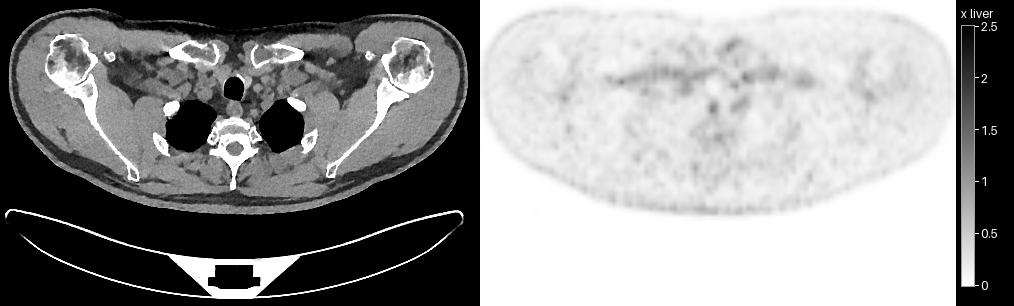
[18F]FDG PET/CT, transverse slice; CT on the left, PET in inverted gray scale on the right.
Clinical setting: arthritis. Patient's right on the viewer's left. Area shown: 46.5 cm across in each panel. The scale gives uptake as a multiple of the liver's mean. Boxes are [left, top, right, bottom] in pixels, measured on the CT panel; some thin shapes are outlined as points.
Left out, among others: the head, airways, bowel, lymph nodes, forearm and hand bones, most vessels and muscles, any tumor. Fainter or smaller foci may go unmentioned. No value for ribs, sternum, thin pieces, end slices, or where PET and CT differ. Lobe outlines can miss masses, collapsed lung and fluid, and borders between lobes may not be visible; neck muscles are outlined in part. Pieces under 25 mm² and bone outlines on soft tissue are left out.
The slice passes through the thoracic inlet.
Upper lobe of the left lung [259, 100, 304, 152]: about 0.2 x liver. Upper lobe of the right lung, [165, 100, 215, 152], about 0.2 x liver. Left lobe of the thyroid: [231, 67, 252, 86]. The right lobe of the thyroid is at [213, 66, 232, 83]. Left paraspinal muscles [239, 158, 269, 186]: about 0.4 x liver. The right paraspinal muscles are at [196, 158, 229, 184], about 0.4 x liver. The left clavicle is at [251, 44, 302, 66], about 0.4 x liver. Right clavicle [170, 41, 218, 65]: about 0.4 x liver. Left humerus, [382, 37, 433, 93], about 0.3 x liver. The right humerus is at [45, 34, 97, 88], about 0.2 x liver. Left scapula, outline 383,77 388,77 394,86 408,92 408,96 392,103 375,131 339,164 335,176 328,176 329,164 342,157 376,120 376,92, about 0.5 x liver. Right scapula outline 90,72 97,84 95,116 98,125 104,136 135,167 136,180 128,179 127,167 121,158 91,125 82,101 65,93 65,87 75,86: about 0.5 x liver. Vertebrae (parts of two levels) at [219, 118, 247, 126] and outline 225,132 246,134 253,152 236,170 233,189 230,188 230,167 213,154 219,146 220,135. Right ribs at [164, 101, 178, 114] and [207, 128, 218, 142] and [153, 133, 168, 155]. The left ribs are at [287, 98, 305, 109] and [250, 128, 260, 141] and [302, 130, 317, 152].